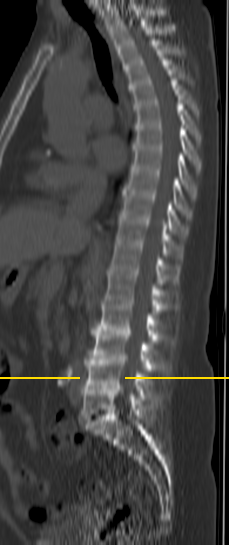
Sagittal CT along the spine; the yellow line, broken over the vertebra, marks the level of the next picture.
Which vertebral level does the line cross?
The line crosses the L4 vertebral body.
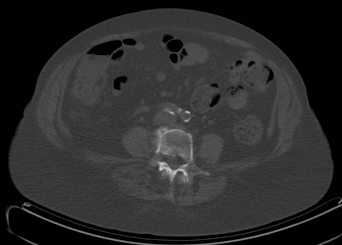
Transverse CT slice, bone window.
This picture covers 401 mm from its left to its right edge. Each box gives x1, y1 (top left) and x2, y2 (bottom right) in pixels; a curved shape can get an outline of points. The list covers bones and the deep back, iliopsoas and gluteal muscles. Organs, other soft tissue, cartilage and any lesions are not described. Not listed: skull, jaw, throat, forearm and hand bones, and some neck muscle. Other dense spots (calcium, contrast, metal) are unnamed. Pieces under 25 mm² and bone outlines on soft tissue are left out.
| Structure | Location |
|---|---|
| L4 | x1=151 y1=129 x2=208 y2=182 |
| left paraspinal muscles | x1=176 y1=178 x2=223 y2=205 |
| right paraspinal muscles | x1=114 y1=169 x2=164 y2=200 |
| left psoas muscle | x1=200 y1=134 x2=221 y2=163 |
| right psoas muscle | x1=124 y1=128 x2=148 y2=156 |